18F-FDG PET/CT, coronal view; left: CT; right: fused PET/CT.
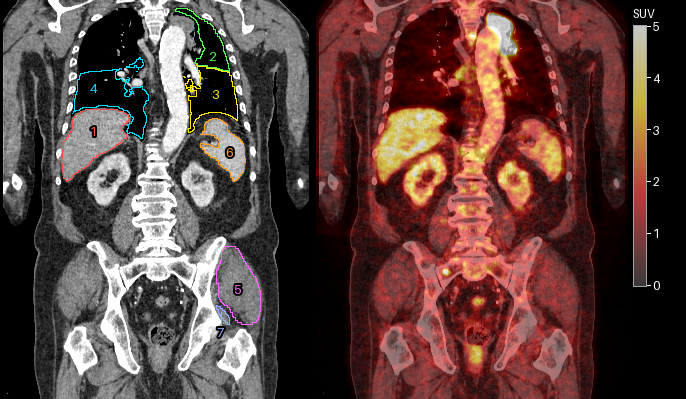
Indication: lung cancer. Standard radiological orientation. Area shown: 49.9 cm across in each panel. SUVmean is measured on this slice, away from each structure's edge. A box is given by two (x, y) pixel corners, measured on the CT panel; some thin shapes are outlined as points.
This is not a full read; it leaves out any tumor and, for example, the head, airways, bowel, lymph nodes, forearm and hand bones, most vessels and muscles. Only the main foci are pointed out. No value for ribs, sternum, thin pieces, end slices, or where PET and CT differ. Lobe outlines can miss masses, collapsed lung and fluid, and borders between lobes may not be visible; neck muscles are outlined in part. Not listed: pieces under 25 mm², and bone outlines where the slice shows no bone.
The plane lies in the back part of the trunk.
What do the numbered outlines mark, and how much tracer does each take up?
1: liver, SUVmean about 3.8
2: left upper lobe, SUVmean about 0.8
3: left lower lobe, SUVmean about 0.8
4: right lower lobe, SUVmean about 0.8
5: left gluteus medius, SUVmean about 1.1
6: spleen, SUVmean about 2.6
7: left gluteus minimus
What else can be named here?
Right adrenal gland: (124, 137)-(131, 142)
Left kidney: (181, 161)-(213, 205); SUVmean about 2.9
Right kidney: (87, 152)-(129, 204); SUVmean about 3.3
Right upper lobe: (79, 8)-(142, 72); SUVmean about 0.7
Aorta: (159, 26)-(187, 152); SUVmean about 2.6
Pulmonary artery: (194, 69)-(196, 73)
Right gluteus medius: (57, 248)-(99, 332); SUVmean about 1.0
Right gluteus minimus: outline (104, 291) (106, 300) (101, 315) (92, 324) (87, 324) (88, 321) (91, 320) (101, 309) (101, 298)
Left psoas: (172, 186)-(196, 240); SUVmean about 1.1
Left iliacus: (197, 246)-(203, 254)
Right psoas: (115, 189)-(135, 247); SUVmean about 1.3
Right iliopsoas: (104, 244)-(118, 260)
Left ilium, acetabulum and ischium: outline (218, 236) (222, 236) (225, 241) (213, 266) (208, 290) (213, 310) (219, 322) (213, 328) (209, 339) (203, 343) (199, 354) (191, 360) (187, 369) (178, 369) (181, 358) (188, 350) (191, 325) (197, 310) (197, 296) (191, 289) (197, 270) (197, 261) (204, 256) (208, 246); SUVmean about 1.2
Right ilium, acetabulum and ischium: outline (91, 241) (97, 241) (104, 250) (108, 265) (112, 263) (117, 263) (118, 265) (121, 282) (126, 290) (123, 291) (119, 299) (119, 307) (128, 332) (129, 350) (135, 363) (139, 366) (137, 372) (133, 373) (119, 364) (115, 352) (115, 343) (101, 328) (101, 323) (108, 309) (108, 278) (96, 252) (87, 245); SUVmean about 1.1
Sacrum: (119, 254)-(195, 288); SUVmean about 2.1
Left femur: (218, 328)-(254, 380) and (210, 326)-(218, 335); SUVmean about 0.7
Right femur: (64, 325)-(96, 374); SUVmean about 0.6
Left humerus: (298, 179)-(301, 186)
Right humerus: (12, 174)-(20, 188); SUVmean about 0.6
Left scapula: outline (214, 0) (227, 2) (241, 0) (239, 5) (243, 15) (243, 22) (245, 24) (251, 24) (251, 30) (247, 33) (243, 33) (242, 16) (237, 8) (227, 2)
Right scapula: outline (48, 0) (57, 0) (63, 6) (80, 4) (86, 0) (93, 1) (83, 3) (82, 7) (78, 6) (63, 12) (59, 16) (59, 31) (56, 32) (51, 30) (48, 25) (57, 18) (57, 13); SUVmean about 1.0
Vertebrae (parts of 10 levels): (140, 0)-(167, 8) and (144, 10)-(164, 22) and (147, 24)-(162, 35) and (151, 38)-(158, 43) and (149, 153)-(162, 158) and (146, 163)-(168, 178) and (138, 182)-(170, 197) and (132, 199)-(173, 219) and (132, 220)-(174, 239) and (135, 240)-(181, 255); SUVmean about 2.3
Right ribs: (117, 0)-(132, 2) and (140, 8)-(143, 14) and (92, 14)-(101, 20) and (79, 31)-(84, 37) and (72, 46)-(78, 52) and (70, 58)-(76, 65) and (69, 72)-(76, 80) and (68, 86)-(74, 93) and (66, 102)-(71, 112) and (63, 123)-(67, 132) and (56, 148)-(60, 157) and (56, 177)-(60, 183)
Left ribs: (175, 0)-(187, 2) and (164, 8)-(168, 14) and (202, 13)-(211, 20) and (218, 29)-(224, 35) and (226, 44)-(231, 50) and (229, 55)-(234, 62) and (232, 70)-(238, 78) and (235, 85)-(241, 93) and (240, 102)-(245, 112) and (244, 122)-(249, 129) and (250, 146)-(254, 155) and (250, 171)-(254, 180)
Increased uptake in or close to the right kidney lies at (97, 171)-(99, 174); peak over SUV 5, where the scale ends.
Increased uptake in the chest, left of the midline, next to the left upper lobe and the aorta covers (171, 13)-(199, 54) (peak over SUV 5, where the scale ends).